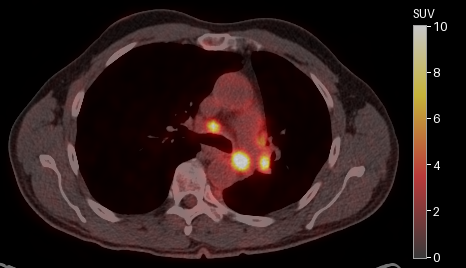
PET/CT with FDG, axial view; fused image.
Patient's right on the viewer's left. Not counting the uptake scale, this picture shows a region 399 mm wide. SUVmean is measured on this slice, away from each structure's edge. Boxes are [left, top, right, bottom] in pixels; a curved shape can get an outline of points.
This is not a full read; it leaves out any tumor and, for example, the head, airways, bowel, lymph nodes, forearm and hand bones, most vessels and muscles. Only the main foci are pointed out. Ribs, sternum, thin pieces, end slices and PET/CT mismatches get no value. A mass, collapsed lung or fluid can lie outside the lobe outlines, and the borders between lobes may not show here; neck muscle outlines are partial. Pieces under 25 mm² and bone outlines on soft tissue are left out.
The slice passes through the chest.
Left lower lobe [225, 179, 274, 214]: SUVmean about 0.7. Right lower lobe [78, 144, 198, 213]: SUVmean about 0.3. Left upper lobe, [250, 52, 329, 213], SUVmean about 0.4. The right upper lobe is at [76, 44, 240, 162], SUVmean about 0.4. Aorta [213, 72, 251, 110] and [209, 157, 237, 186]: SUVmean about 1.8. Pulmonary artery, [235, 109, 260, 163], SUVmean about 2.1. The left deep back muscles are at [195, 217, 234, 240], SUVmean about 0.8. The right deep back muscles are at [150, 217, 183, 242], SUVmean about 0.7. Left scapula at outline 357,166 363,167 363,173 359,176 351,176 336,199 316,216 311,227 308,228 307,225 315,213 332,200 340,190 349,170. Right scapula: outline 41,155 48,155 54,160 66,197 78,208 85,221 81,220 63,196 56,172 42,164. Sternum: [198, 34, 234, 50]. The vertebrae (parts of two levels) are at [167, 163, 221, 222] and [185, 226, 190, 234], SUVmean about 1.3. The right ribs are at [105, 43, 134, 65] and [72, 92, 83, 116] and [68, 146, 78, 174] and [90, 201, 120, 220]. The left ribs are at [312, 75, 332, 108] and [329, 138, 338, 166] and [298, 184, 318, 210] and outline 208,186 215,199 229,210 242,215 269,218 271,222 253,225 233,219 205,199.
There is a focus of increased uptake in the chest, left of the midline, next to the pulmonary artery and the aorta (peak over SUV 10, where the scale ends), at [230, 148, 251, 174]. There is a focus of increased uptake in the chest, left of the midline, next to the pulmonary artery and the left upper lobe (peak over SUV 10, where the scale ends), at [257, 121, 271, 173]. Focal uptake in the chest, left of the midline, at [204, 118, 221, 134]: peak over SUV 10, where the scale ends.